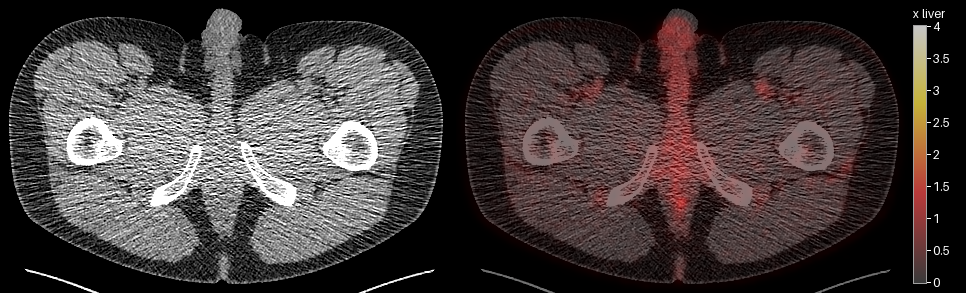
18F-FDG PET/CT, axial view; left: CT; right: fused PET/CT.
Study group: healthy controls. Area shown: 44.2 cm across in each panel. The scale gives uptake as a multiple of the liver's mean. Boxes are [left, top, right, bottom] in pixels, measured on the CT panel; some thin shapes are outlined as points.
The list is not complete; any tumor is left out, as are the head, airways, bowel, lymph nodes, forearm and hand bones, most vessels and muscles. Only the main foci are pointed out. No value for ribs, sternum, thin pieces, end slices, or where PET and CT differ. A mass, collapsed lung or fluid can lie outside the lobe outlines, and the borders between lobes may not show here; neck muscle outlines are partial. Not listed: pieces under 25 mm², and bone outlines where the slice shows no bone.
The slice passes through the pelvis.
The left gluteus maximus is at [255, 181, 387, 260], mean uptake 0.2 times the liver's. Right gluteus maximus [55, 174, 194, 257]: mean uptake 0.2 times the liver's. The left inferior pubic (ischiopubic) ramus and ischium are at outline 240,141 250,146 254,159 268,174 293,186 296,194 291,205 278,204 258,187 240,153, mean uptake 0.4 times the liver's. The right inferior pubic (ischiopubic) ramus and ischium are at outline 195,144 202,146 201,156 184,191 167,204 152,205 155,189 182,174, mean uptake 0.4 times the liver's. Left femur, [323, 121, 377, 171], mean uptake 0.2 times the liver's. Right femur [66, 117, 121, 165]: mean uptake 0.3 times the liver's.